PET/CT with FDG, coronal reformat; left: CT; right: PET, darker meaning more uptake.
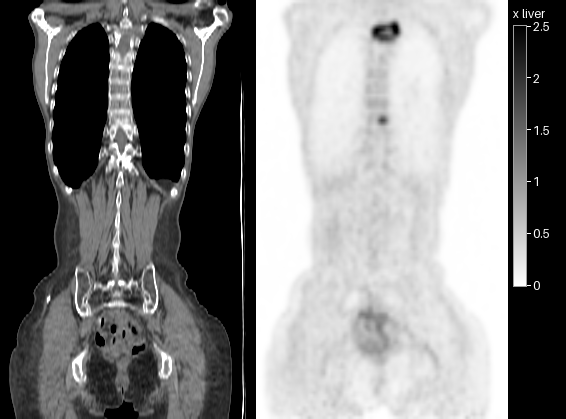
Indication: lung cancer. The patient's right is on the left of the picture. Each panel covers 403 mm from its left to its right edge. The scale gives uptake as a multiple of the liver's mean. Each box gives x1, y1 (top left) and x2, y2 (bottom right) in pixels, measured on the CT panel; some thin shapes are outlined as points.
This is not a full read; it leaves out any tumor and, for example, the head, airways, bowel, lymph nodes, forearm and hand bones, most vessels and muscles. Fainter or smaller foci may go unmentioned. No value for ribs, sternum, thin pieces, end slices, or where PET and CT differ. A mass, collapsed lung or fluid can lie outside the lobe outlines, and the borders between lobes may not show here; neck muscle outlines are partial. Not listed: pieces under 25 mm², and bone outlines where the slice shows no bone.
The plane lies in the back part of the trunk.
Anatomy and uptake:
Left lower lobe: x1=131 y1=63 x2=186 y2=180; mean uptake 0.2 times the liver's
Right lower lobe: x1=52 y1=69 x2=107 y2=187; mean uptake 0.2 times the liver's
Left upper lobe: x1=136 y1=22 x2=186 y2=93; mean uptake 0.1 times the liver's
Right upper lobe: x1=58 y1=25 x2=109 y2=87; mean uptake 0.1 times the liver's
Left deep back muscles: x1=121 y1=178 x2=155 y2=274 and x1=130 y1=0 x2=146 y2=24; mean uptake 0.4 times the liver's
Right deep back muscles: x1=78 y1=175 x2=115 y2=280 and x1=107 y1=0 x2=121 y2=24; mean uptake 0.4 times the liver's
Left gluteus maximus: x1=161 y1=285 x2=205 y2=418; mean uptake 0.3 times the liver's
Right gluteus maximus: x1=38 y1=291 x2=77 y2=418; mean uptake 0.3 times the liver's
Left ilium: x1=141 y1=263 x2=157 y2=312; mean uptake 0.4 times the liver's
Left ischium: x1=159 y1=350 x2=171 y2=377; mean uptake 0.2 times the liver's
Right ilium: x1=75 y1=269 x2=91 y2=315; mean uptake 0.4 times the liver's
Right ischium: x1=73 y1=353 x2=85 y2=384; mean uptake 0.3 times the liver's
Sacrum: x1=88 y1=281 x2=145 y2=315; mean uptake 0.3 times the liver's
Left clavicle: x1=196 y1=3 x2=203 y2=5
Left scapula: outline 214,9 224,9 227,18 223,24 217,24 213,28 205,41 203,65 193,105 202,58 202,44 200,38 194,33 194,28 209,28 210,25 213,25 215,21; mean uptake 0.3 times the liver's
Right scapula: outline 35,9 41,9 47,25 50,25 51,28 59,28 58,33 55,33 54,37 51,38 47,53 47,102 45,102 45,63 48,38 40,25 35,24 33,21 32,16; mean uptake 0.3 times the liver's
Vertebrae (parts of 17 levels): x1=123 y1=9 x2=127 y2=18 and x1=141 y1=16 x2=145 y2=21 and x1=120 y1=19 x2=131 y2=27 and x1=109 y1=25 x2=119 y2=33 and x1=115 y1=34 x2=119 y2=49 and x1=129 y1=38 x2=133 y2=52 and x1=110 y1=53 x2=132 y2=68 and x1=109 y1=69 x2=129 y2=80 and x1=108 y1=81 x2=129 y2=96 and x1=108 y1=97 x2=131 y2=112 and x1=109 y1=113 x2=132 y2=127 and x1=110 y1=128 x2=116 y2=140 and x1=123 y1=128 x2=132 y2=140 and x1=105 y1=144 x2=134 y2=168 and x1=129 y1=163 x2=137 y2=174 and x1=105 y1=166 x2=110 y2=171 and x1=116 y1=172 x2=123 y2=187 and x1=116 y1=191 x2=120 y2=208 and x1=115 y1=209 x2=119 y2=227 and x1=113 y1=231 x2=119 y2=246 and x1=114 y1=247 x2=118 y2=262 and x1=112 y1=263 x2=117 y2=274; mean uptake 0.7 times the liver's
Right ribs: x1=103 y1=22 x2=109 y2=27 and x1=67 y1=31 x2=75 y2=40 and x1=108 y1=34 x2=113 y2=43 and x1=59 y1=50 x2=64 y2=58 and x1=110 y1=50 x2=113 y2=55 and x1=54 y1=69 x2=58 y2=77 and x1=52 y1=84 x2=56 y2=93 and x1=51 y1=100 x2=53 y2=112 and x1=50 y1=119 x2=52 y2=130 and x1=104 y1=125 x2=107 y2=137 and x1=48 y1=141 x2=52 y2=152 and x1=99 y1=147 x2=104 y2=155 and x1=53 y1=166 x2=57 y2=174 and x1=66 y1=188 x2=70 y2=193
Left ribs: x1=149 y1=19 x2=166 y2=24 and x1=141 y1=25 x2=145 y2=30 and x1=177 y1=34 x2=184 y2=43 and x1=135 y1=38 x2=139 y2=46 and x1=133 y1=50 x2=135 y2=58 and x1=185 y1=56 x2=190 y2=65 and x1=187 y1=72 x2=191 y2=80 and x1=185 y1=88 x2=189 y2=96 and x1=186 y1=106 x2=190 y2=115 and x1=185 y1=125 x2=189 y2=133 and x1=134 y1=125 x2=137 y2=133 and x1=184 y1=144 x2=188 y2=155 and x1=135 y1=147 x2=140 y2=155 and x1=182 y1=169 x2=185 y2=177 and x1=171 y1=188 x2=176 y2=196
There is a focus of increased uptake in the chest, near the midline, next to the spine and the left deep back muscles (peak above 2.5 times the liver's mean, the top of the scale), at x1=118 y1=22 x2=143 y2=40.